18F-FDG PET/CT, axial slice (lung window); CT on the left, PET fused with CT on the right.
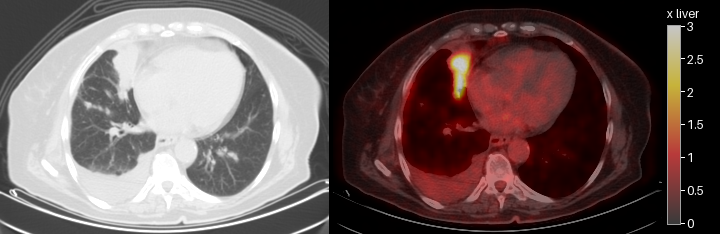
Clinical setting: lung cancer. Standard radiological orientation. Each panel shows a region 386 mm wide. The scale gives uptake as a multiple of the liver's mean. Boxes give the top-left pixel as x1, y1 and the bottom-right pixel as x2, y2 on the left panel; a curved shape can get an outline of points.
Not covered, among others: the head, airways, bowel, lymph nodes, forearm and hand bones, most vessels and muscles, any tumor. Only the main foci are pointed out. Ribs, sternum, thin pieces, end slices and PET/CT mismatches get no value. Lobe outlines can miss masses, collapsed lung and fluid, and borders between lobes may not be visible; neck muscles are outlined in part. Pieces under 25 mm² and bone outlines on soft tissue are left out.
Thoracic level.
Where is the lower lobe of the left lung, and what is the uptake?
At x1=186 y1=86 x2=273 y2=195; about 0.3 x liver.
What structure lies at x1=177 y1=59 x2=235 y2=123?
Left ventricle, about 0.6 x liver.
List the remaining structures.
Sternum: x1=165 y1=31 x2=171 y2=36
Right scapula: x1=42 y1=160 x2=57 y2=175
Middle lobe of the right lung: x1=74 y1=50 x2=138 y2=117; about 0.3 x liver
Heart muscle: outline 216,53 226,53 236,60 241,69 242,82 237,101 229,115 218,126 204,129 199,124 211,121 219,115 233,93 236,80 233,66 226,59 217,58 208,65 192,89 177,95 176,92 206,59
Left ribs: x1=270 y1=84 x2=277 y2=107 and x1=272 y1=123 x2=279 y2=143 and x1=251 y1=162 x2=269 y2=188 and outline 182,176 198,190 218,200 210,201 199,198 181,183
Lower lobe of the right lung: x1=70 y1=103 x2=155 y2=176; about 0.4 x liver
Upper lobe of the left lung: outline 224,40 243,50 252,59 266,84 265,87 254,90 241,102 245,68
Left atrium: x1=150 y1=104 x2=197 y2=132; about 0.9 x liver
Vertebrae (parts of two levels): x1=152 y1=154 x2=192 y2=199 and x1=165 y1=196 x2=170 y2=206
Right ribs: outline 93,52 93,58 81,72 70,95 70,87 74,77 84,61 and x1=62 y1=118 x2=67 y2=141 and x1=66 y1=156 x2=77 y2=182 and x1=134 y1=177 x2=153 y2=200 and x1=90 y1=198 x2=110 y2=208
Aorta: x1=175 y1=139 x2=197 y2=162; about 0.8 x liver
Right atrium: x1=133 y1=68 x2=172 y2=112; about 0.8 x liver
Left paraspinal muscles: x1=172 y1=197 x2=205 y2=210
Right paraspinal muscles: x1=131 y1=196 x2=164 y2=212; about 0.4 x liver
Right ventricle: x1=157 y1=46 x2=213 y2=92; about 0.6 x liver
Focal uptake in the chest, right of the midline, next to the middle lobe of the right lung and the right atrium, at x1=117 y1=53 x2=137 y2=99: peak above the display maximum of 3 x liver.